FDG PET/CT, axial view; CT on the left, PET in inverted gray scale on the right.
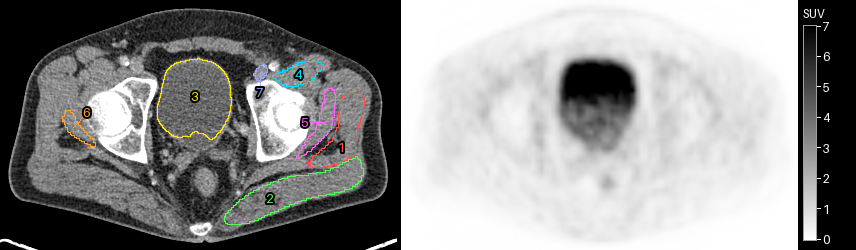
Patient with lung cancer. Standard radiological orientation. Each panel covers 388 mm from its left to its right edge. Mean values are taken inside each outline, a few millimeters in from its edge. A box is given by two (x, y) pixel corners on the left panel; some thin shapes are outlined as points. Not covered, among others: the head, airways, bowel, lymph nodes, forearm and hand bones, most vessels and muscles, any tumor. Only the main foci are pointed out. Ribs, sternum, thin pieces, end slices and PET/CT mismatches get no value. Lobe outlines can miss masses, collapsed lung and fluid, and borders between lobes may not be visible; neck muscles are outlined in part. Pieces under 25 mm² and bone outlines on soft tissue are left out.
The slice passes through the pelvis.
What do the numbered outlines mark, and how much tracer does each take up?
1: left gluteus medius, mean SUV 0.8
2: left gluteus maximus, mean SUV 0.5
3: bladder, peak above the display maximum of SUV 7
4: left iliopsoas muscle, mean SUV 0.9
5: left gluteus minimus, mean SUV 0.9
6: right gluteus minimus, mean SUV 0.9
7: left external iliac or femoral vein
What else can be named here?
Left external iliac or femoral artery: (268, 61)-(280, 71)
Right external iliac or femoral artery: (119, 56)-(127, 64)
Right external iliac or femoral vein: (130, 58)-(143, 74)
Right gluteus maximus: outline (42, 155) (98, 168) (134, 182) (172, 213) (177, 226) (168, 231) (104, 201) (41, 188) (34, 181) (33, 167); mean SUV 0.6
Right gluteus medius: (36, 87)-(72, 157); mean SUV 0.8
Right iliopsoas muscle: (87, 58)-(121, 81); mean SUV 0.9
Left iliac bone and acetabulum: (245, 79)-(306, 161); mean SUV 1.0
Right pelvic bone around the acetabulum: (99, 78)-(157, 163); mean SUV 1.1
Coccyx or lowest sacrum: (191, 222)-(210, 234)
Left femur: (275, 102)-(307, 130)
Right femur: (84, 89)-(132, 136); mean SUV 0.5